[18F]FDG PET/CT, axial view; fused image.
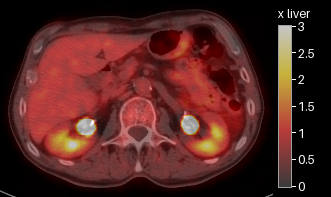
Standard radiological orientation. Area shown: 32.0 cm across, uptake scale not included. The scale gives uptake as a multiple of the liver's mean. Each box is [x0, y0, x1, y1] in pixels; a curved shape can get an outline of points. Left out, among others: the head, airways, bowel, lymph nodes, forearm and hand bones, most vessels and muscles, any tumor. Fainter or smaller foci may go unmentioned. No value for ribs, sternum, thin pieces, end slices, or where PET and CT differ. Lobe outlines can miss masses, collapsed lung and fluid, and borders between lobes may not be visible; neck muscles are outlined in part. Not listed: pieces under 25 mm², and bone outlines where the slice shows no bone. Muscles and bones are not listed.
The slice passes through the abdomen.
| Structure | Location | Uptake |
|---|---|---|
| gallbladder | [87, 78, 92, 82] | - |
| left kidney | [179, 113, 228, 155] | mean uptake 1.7 times the liver's |
| right kidney | [45, 122, 96, 156] | mean uptake 1.8 times the liver's |
| liver | [27, 33, 151, 142] | here 1.0 times the whole liver's mean |
| pancreas | [113, 57, 137, 81] | - |
| stomach | [146, 28, 189, 59] | mean uptake 0.7 times the liver's |
| aorta | [133, 77, 151, 94] | mean uptake 0.8 times the liver's |
| inferior vena cava | [110, 86, 124, 96] | - |
On PET there is increased uptake at [181, 115, 198, 134], [200, 142, 212, 149] and [213, 129, 220, 137], in or next to the left kidney (highest among them: peak above 3 times the liver's mean, the top of the scale). On PET there is increased uptake at [58, 135, 79, 150] and [77, 119, 95, 136], in or next to the right kidney (brightest of these: peak above 3 times the liver's mean, the top of the scale).